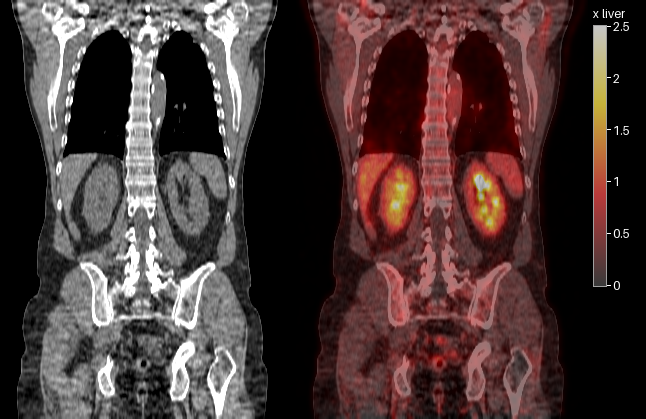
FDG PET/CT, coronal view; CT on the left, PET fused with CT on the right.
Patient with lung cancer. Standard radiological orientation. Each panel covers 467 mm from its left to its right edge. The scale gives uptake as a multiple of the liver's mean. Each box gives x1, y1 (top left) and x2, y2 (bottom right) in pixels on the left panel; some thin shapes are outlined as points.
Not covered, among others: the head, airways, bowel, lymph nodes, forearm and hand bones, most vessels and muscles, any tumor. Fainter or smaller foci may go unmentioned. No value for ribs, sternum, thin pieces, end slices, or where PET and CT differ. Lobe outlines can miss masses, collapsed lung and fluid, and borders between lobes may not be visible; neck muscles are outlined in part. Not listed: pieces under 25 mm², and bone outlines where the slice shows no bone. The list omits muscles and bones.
The plane lies in the back part of the trunk.
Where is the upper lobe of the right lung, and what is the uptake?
At x1=76 y1=31 x2=130 y2=87; about 0.2 x liver.
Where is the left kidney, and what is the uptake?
At x1=166 y1=163 x2=208 y2=234; about 1.2 x liver.
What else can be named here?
Right kidney: x1=83 y1=163 x2=118 y2=230; about 1.2 x liver
Upper lobe of the left lung: x1=165 y1=31 x2=211 y2=90; about 0.2 x liver
Lower lobe of the right lung: x1=63 y1=72 x2=130 y2=158; about 0.3 x liver
Liver: outline 82,153 95,153 95,158 85,169 75,188 74,196 71,197 68,215 80,235 76,240 70,230 62,202 61,172 64,159 67,156 81,156; mean uptake on this slice 1.0 times the whole liver's mean
Spleen: x1=190 y1=153 x2=227 y2=196; about 0.7 x liver
Aorta: x1=151 y1=72 x2=165 y2=127; about 0.7 x liver
Lower lobe of the left lung: x1=157 y1=47 x2=224 y2=155; about 0.3 x liver
Increased uptake in or close to the left kidney lies at x1=179 y1=175 x2=193 y2=199, x1=186 y1=206 x2=189 y2=212 and x1=191 y1=219 x2=194 y2=224; brightest of these: peak above the display maximum of 2.5 x liver. On PET there is increased uptake at x1=97 y1=200 x2=103 y2=208 and x1=101 y1=184 x2=107 y2=190, in or next to the right kidney (highest among them: peak above the display maximum of 2.5 x liver).